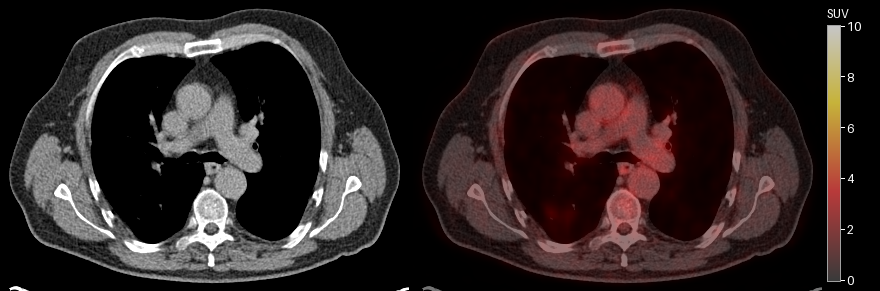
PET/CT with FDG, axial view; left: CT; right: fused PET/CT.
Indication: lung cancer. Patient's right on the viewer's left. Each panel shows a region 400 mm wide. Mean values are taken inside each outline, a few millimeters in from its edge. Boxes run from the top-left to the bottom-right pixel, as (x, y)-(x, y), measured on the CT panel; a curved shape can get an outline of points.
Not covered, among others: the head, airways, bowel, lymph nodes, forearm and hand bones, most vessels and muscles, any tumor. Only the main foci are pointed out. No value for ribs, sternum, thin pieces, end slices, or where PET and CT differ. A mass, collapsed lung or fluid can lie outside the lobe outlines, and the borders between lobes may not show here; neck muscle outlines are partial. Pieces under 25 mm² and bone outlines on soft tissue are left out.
Thoracic level.
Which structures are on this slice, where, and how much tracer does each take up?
Structures:
- Left lower lobe: (237, 174)-(305, 239); SUVmean about 0.6
- Right lower lobe: outline (195, 163) (199, 163) (204, 175) (191, 200) (184, 224) (164, 239) (148, 243) (143, 239) (165, 226) (174, 210) (175, 190) (185, 179) (189, 165); SUVmean about 0.7
- Left upper lobe: (212, 43)-(319, 199); SUVmean about 0.5
- Right upper lobe: (92, 57)-(193, 239); SUVmean about 0.6
- Aorta: (177, 83)-(211, 118) and (214, 167)-(247, 198); SUVmean about 2.1
- Pulmonary artery: outline (220, 97) (230, 102) (234, 135) (244, 140) (259, 156) (260, 164) (256, 170) (246, 170) (235, 164) (211, 135) (182, 149) (174, 146) (174, 142) (208, 118); SUVmean about 2.0
- Left deep back muscles: (217, 244)-(251, 264); SUVmean about 0.7
- Right deep back muscles: (172, 244)-(205, 264); SUVmean about 0.8
- Left scapula: outline (351, 176) (360, 181) (360, 186) (345, 195) (340, 211) (330, 222) (310, 235) (313, 230) (320, 227) (337, 212) (346, 182)
- Right scapula: outline (61, 184) (68, 188) (78, 212) (95, 226) (108, 230) (113, 236) (83, 220) (68, 200) (57, 196) (55, 191)
- Sternum: (185, 39)-(221, 56)
- Vertebrae (parts of two levels): (177, 190)-(233, 249) and (209, 254)-(213, 266); SUVmean about 2.0
- Right ribs: outline (134, 46) (140, 51) (136, 55) (139, 56) (123, 59) (107, 74) (90, 105) (86, 118) (89, 102) (101, 77) (118, 56) and (91, 180)-(99, 199) and (103, 211)-(113, 226) and (190, 218)-(194, 227) and (126, 242)-(160, 252)
- Left ribs: (285, 46)-(299, 61) and (320, 153)-(327, 172) and (312, 190)-(322, 206) and (281, 224)-(310, 247)